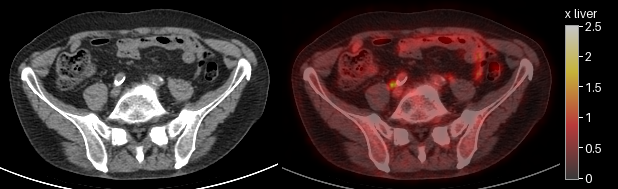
[18F]FDG PET/CT, transverse slice; left: CT; right: fused PET/CT.
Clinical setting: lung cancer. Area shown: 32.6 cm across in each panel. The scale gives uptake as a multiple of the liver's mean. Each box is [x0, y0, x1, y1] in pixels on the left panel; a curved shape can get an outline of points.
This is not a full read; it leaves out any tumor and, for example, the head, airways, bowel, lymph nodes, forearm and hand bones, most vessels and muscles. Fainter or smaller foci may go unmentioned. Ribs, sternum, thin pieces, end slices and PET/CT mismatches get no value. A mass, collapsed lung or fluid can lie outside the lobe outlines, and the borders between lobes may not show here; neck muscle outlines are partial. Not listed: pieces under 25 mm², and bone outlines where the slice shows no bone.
Pelvic level.
Structures:
- Left iliac artery: [149, 75, 163, 85]
- Right iliac artery: [114, 73, 124, 85]
- Left iliac vein: [132, 83, 151, 88]
- Right common iliac vein: [111, 87, 119, 96]
- Left paraspinal muscles: [146, 149, 172, 169]; about 0.3 x liver
- Right paraspinal muscles: [109, 147, 135, 170]; about 0.4 x liver
- Left gluteus maximus: [198, 139, 213, 153]
- Right gluteus maximus: [62, 143, 84, 165]; about 0.3 x liver
- Left gluteus medius: outline 243,81 245,85 234,109 210,136 200,139 199,132 206,118; about 0.3 x liver
- Right gluteus medius: outline 26,89 73,126 82,137 82,145 50,127 31,104; about 0.3 x liver
- Left psoas muscle: [167, 80, 191, 100]; about 0.3 x liver
- Left iliacus muscle: outline 231,74 230,82 218,95 198,108 191,108 191,105 220,86
- Right psoas muscle: [84, 84, 107, 109]; about 0.3 x liver
- Right iliacus muscle: outline 45,93 82,110 83,113 77,114 57,106
- Left iliac bone: outline 242,59 249,65 248,79 244,77 202,118 196,130 194,149 183,165 175,167 175,146 187,125 188,112 200,110 224,93; about 0.5 x liver
- Right iliac bone: outline 25,68 31,69 41,92 60,109 72,115 91,116 91,126 105,150 106,171 97,169 88,158 79,129 39,97 22,79 21,74; about 0.5 x liver
- Sacrum: [92, 117, 124, 139] and [167, 112, 186, 136] and [155, 128, 165, 137] and [138, 148, 141, 158]
- Vertebra: [110, 91, 165, 122] and [153, 135, 161, 144] and [118, 138, 125, 144]; about 0.5 x liver